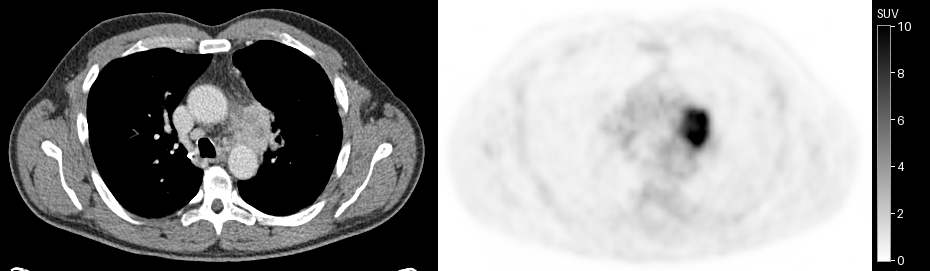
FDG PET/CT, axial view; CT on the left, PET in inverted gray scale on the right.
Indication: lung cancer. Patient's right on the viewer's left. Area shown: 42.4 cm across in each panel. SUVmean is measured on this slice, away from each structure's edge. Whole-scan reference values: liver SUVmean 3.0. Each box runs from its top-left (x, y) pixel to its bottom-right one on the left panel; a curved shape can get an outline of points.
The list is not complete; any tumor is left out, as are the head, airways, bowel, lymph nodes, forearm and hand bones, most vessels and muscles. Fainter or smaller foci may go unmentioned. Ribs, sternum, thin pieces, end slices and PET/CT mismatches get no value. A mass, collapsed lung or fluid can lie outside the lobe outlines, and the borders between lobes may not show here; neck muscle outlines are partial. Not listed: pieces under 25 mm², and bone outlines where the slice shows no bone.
Chest.
Anatomy and uptake:
Left lower lobe: (237, 181) to (309, 215); SUVmean about 0.9, well below the liver
Left upper lobe: (233, 41) to (341, 203); SUVmean about 0.7, well below the liver
Right upper lobe: (86, 49) to (210, 217); SUVmean about 0.6, well below the liver
Aorta: (188, 85) to (227, 123) and (228, 144) to (256, 178); SUVmean about 2.3, below the liver
Pulmonary artery: (242, 119) to (262, 144); no mean, as the focus overlaps it
Left deep back muscles: (223, 222) to (261, 243); SUVmean about 1.2
Right deep back muscles: (170, 221) to (213, 245); SUVmean about 1.0
Left scapula: outline (385, 143) (391, 146) (389, 154) (374, 163) (366, 184) (356, 198) (336, 214) (342, 204) (348, 201) (364, 182) (375, 152)
Right scapula: outline (45, 141) (60, 150) (64, 181) (73, 191) (80, 207) (73, 202) (62, 184) (58, 161) (43, 150) (42, 144)
Sternum: (199, 39) to (230, 53)
Vertebrae (parts of two levels): (207, 167) to (229, 180) and outline (230, 185) (232, 205) (249, 213) (255, 219) (253, 223) (235, 218) (222, 221) (197, 218) (183, 225) (182, 216) (203, 205) (207, 187) (227, 190) and (214, 222) to (221, 232); SUVmean about 1.8
Right ribs: (122, 44) to (139, 55) and (83, 65) to (98, 91) and (79, 115) to (87, 143) and outline (93, 173) (109, 190) (122, 211) (139, 223) (120, 217) (108, 206) (97, 189) and (190, 191) to (202, 204)
Left ribs: (285, 36) to (313, 55) and (336, 79) to (347, 111) and (337, 145) to (349, 177) and outline (234, 192) (255, 210) (277, 218) (306, 212) (319, 202) (323, 205) (303, 223) (273, 225) (258, 220) (249, 210) (235, 203)
Focal uptake at the edge of the pulmonary artery, at (239, 106) to (272, 151): peak over SUV 10, where the scale ends.